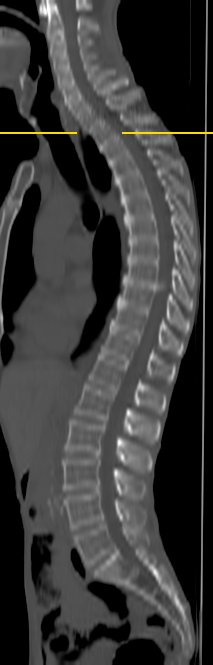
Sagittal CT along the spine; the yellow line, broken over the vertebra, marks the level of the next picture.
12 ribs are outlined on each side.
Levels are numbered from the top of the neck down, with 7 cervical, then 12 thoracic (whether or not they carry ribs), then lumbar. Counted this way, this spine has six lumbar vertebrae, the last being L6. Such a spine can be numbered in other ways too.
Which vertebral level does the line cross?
The slice is at T2.
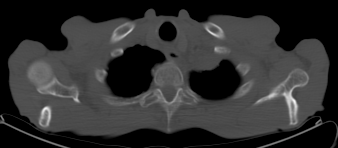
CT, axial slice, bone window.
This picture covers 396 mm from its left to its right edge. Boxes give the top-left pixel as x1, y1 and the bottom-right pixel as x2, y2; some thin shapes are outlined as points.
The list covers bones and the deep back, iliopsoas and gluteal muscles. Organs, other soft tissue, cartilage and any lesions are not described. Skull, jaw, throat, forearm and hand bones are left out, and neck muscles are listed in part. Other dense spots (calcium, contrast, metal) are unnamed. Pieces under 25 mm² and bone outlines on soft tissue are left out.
Structures:
- T2 vertebra: x1=154 y1=65 x2=183 y2=85
- Part of T3: outline 178,88 195,102 180,104 168,122 167,111 160,102 141,106 156,89 170,102
- Left 1st rib: x1=214 y1=47 x2=227 y2=53
- Left 2nd rib: x1=236 y1=64 x2=248 y2=75
- Left 3rd rib: x1=233 y1=81 x2=251 y2=98 and x1=186 y1=88 x2=196 y2=99
- Right 1st rib: x1=112 y1=47 x2=122 y2=56
- Right 2nd rib: x1=97 y1=70 x2=106 y2=81
- Right 3rd rib: outline 147,91 150,92 149,95 133,103 115,104 107,101 107,99 124,101 139,96
- Left clavicle: x1=205 y1=23 x2=225 y2=40
- Right clavicle: x1=110 y1=23 x2=133 y2=44
- Right humerus: x1=27 y1=60 x2=55 y2=89
- Left scapula: outline 295,68 305,71 308,80 292,91 299,110 297,122 290,124 287,105 282,97 257,101
- Right scapula: x1=38 y1=79 x2=78 y2=102 and x1=38 y1=105 x2=51 y2=126
- Left deep back muscles: x1=174 y1=105 x2=198 y2=124
- Right deep back muscles: x1=140 y1=104 x2=164 y2=122